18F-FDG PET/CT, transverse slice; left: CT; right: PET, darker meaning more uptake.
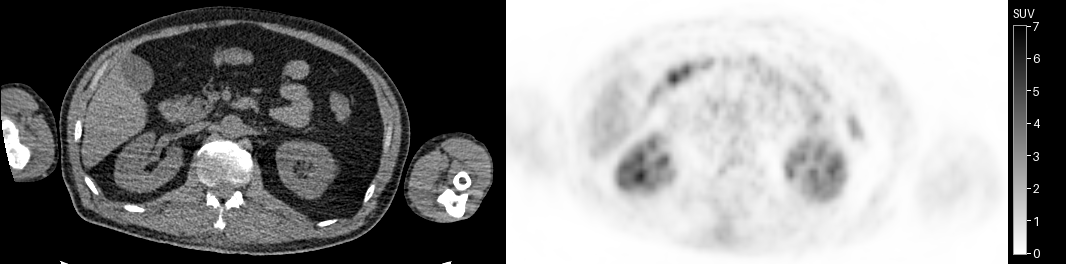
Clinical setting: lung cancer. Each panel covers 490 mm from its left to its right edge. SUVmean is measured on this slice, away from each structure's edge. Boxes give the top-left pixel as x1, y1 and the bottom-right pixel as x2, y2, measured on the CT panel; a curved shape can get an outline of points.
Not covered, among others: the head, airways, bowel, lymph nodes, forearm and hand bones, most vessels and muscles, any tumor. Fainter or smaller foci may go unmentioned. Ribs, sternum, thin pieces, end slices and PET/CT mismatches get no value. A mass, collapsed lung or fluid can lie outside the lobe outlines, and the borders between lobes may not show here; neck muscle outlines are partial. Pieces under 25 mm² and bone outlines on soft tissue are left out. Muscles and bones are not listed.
Abdominal level.
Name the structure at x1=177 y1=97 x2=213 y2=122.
Pancreas, mean SUV 0.9.
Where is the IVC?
At x1=188 y1=122 x2=207 y2=132.
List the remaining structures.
Right kidney: x1=114 y1=131 x2=182 y2=192; mean SUV 3.3
Liver: x1=81 y1=63 x2=146 y2=167; mean SUV 1.4
Left kidney: x1=275 y1=140 x2=336 y2=198; mean SUV 2.8
Gallbladder: x1=120 y1=56 x2=153 y2=92; mean SUV 0.6
Aorta: x1=220 y1=114 x2=243 y2=138; mean SUV 1.3
On PET there is increased uptake at x1=324 y1=166 x2=330 y2=174, in or next to the left kidney (SUV up to 4.5 here). On PET there is increased uptake at x1=117 y1=153 x2=140 y2=183 and x1=153 y1=158 x2=160 y2=163, in or next to the right kidney (highest among them: SUV up to 6.0 here).